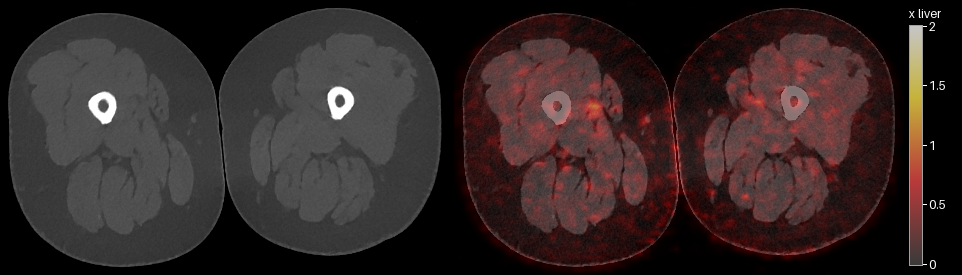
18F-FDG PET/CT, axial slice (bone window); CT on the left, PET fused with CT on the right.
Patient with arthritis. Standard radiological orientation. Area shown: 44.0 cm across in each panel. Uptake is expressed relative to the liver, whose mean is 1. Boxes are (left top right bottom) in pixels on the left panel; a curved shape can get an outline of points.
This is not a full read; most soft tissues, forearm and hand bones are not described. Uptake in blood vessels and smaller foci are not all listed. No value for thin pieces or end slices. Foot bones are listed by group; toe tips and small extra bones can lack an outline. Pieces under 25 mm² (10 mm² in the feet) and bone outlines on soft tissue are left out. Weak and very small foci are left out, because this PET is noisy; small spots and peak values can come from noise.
Thigh level.
| Structure | Location | Uptake |
|---|---|---|
| left femur | (327 85 355 119) | about 0.2 x liver |
| right femur | (87 89 117 124) | about 0.2 x liver |